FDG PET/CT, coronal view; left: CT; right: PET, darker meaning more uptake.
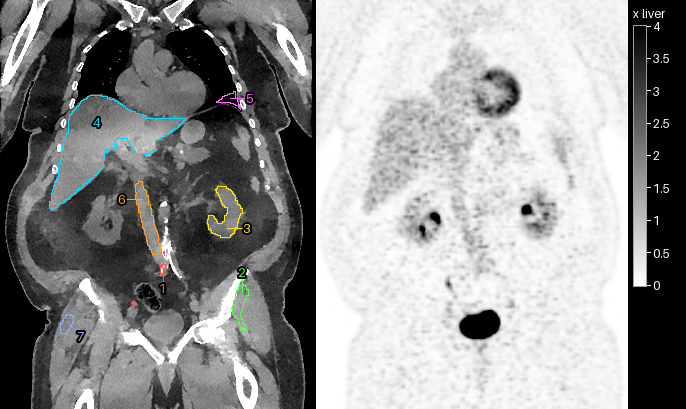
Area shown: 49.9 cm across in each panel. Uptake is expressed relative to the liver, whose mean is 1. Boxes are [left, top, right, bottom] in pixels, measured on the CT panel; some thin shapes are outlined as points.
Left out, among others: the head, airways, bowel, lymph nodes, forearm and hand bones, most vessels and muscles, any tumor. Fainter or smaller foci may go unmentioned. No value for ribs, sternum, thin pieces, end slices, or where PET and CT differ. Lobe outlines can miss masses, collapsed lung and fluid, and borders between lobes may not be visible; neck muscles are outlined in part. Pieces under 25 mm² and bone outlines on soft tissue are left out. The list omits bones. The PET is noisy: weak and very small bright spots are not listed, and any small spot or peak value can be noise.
The plane lies in the middle of the trunk.
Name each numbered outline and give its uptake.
1: right iliac artery
2: left gluteus minimus, mean uptake 0.2 times the liver's
3: left kidney, mean uptake 1.5 times the liver's
4: liver, mean uptake on this slice 1.0 times the whole liver's mean
5: left lower lobe
6: inferior vena cava, mean uptake 1.0 times the liver's
7: right gluteus medius
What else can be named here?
Urinary bladder: [144, 309, 182, 340]; peak over 4 x liver, where the scale ends
Gallbladder: [107, 163, 111, 168]
Right kidney: [83, 195, 121, 244]; mean uptake 1.5 times the liver's
Right middle lobe: [76, 69, 120, 102]; mean uptake 0.2 times the liver's
Left upper lobe: [166, 28, 235, 100]; mean uptake 0.2 times the liver's
Right upper lobe: [81, 29, 130, 70]; mean uptake 0.2 times the liver's
Pancreas: [173, 143, 209, 163] and [133, 170, 142, 180]; mean uptake 0.5 times the liver's
Spleen: [238, 126, 249, 142]
Stomach: [180, 119, 205, 143]; mean uptake 0.8 times the liver's
Myocardium: outline 177,70 193,71 203,81 205,88 203,104 194,112 184,114 164,112 158,100 155,90 159,91 168,104 175,109 189,109 200,99 200,88 189,75 183,74 171,80 166,78 171,71; mean uptake 2.6 times the liver's
Right atrium: [115, 68, 149, 112]; mean uptake 0.9 times the liver's
Left ventricle: [157, 75, 199, 108]; mean uptake 1.8 times the liver's
Right ventricle: [149, 89, 163, 114]; mean uptake 0.9 times the liver's
Aorta: [133, 39, 159, 83] and [158, 199, 169, 248]; mean uptake 0.9 times the liver's
Left iliac artery: outline 169,248 174,255 178,268 182,271 182,274 185,277 177,277 173,272 168,257 and [190, 294, 195, 299]; mean uptake 0.6 times the liver's
Left iliac vein: [190, 300, 198, 310]
Right iliac vein: [127, 308, 137, 318]
Right common iliac vein: [155, 259, 160, 263]
Portal and splenic vein: [115, 139, 146, 169] and [177, 161, 183, 169]; mean uptake 0.8 times the liver's
Pulmonary artery: [154, 50, 170, 68]; mean uptake 0.9 times the liver's
Left gluteus medius: [241, 281, 266, 329]; mean uptake 0.2 times the liver's
Right gluteus minimus: [82, 296, 91, 319]
Left iliopsoas: [199, 271, 235, 318] and [232, 339, 239, 348]; mean uptake 0.2 times the liver's
Right iliopsoas: [89, 288, 123, 374]; mean uptake 0.2 times the liver's
Increased uptake in or close to the left kidney lies at [205, 204, 217, 215], [212, 223, 228, 232] and [227, 213, 232, 219]; highest among them: peak over 4 x liver, where the scale ends. On PET there is increased uptake at [100, 224, 109, 239] and [112, 211, 124, 225], in or next to the right kidney (highest among them: peak over 4 x liver, where the scale ends).